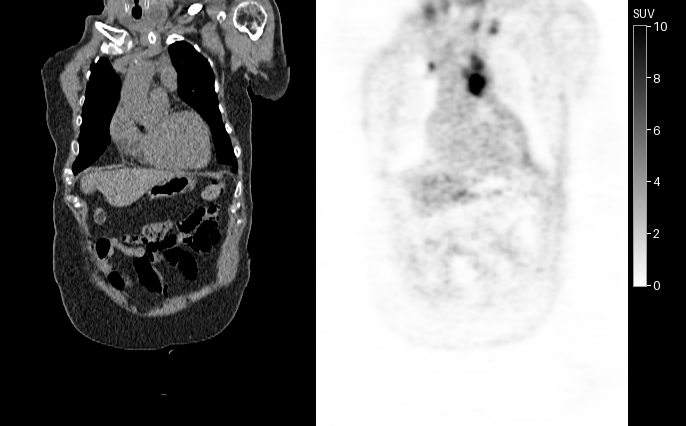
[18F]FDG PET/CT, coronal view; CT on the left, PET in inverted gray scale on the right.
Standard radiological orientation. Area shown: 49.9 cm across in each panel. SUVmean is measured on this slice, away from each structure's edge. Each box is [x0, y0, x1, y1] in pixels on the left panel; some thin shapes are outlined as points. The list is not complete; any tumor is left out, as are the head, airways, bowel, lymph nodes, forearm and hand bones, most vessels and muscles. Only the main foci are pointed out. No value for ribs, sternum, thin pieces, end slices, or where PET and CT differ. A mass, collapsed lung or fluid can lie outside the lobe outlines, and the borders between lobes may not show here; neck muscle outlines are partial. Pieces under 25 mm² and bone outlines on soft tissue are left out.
The plane lies in the front part of the trunk.
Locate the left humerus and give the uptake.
At [233, 0, 265, 40]; SUVmean about 0.9.
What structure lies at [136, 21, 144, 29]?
Left thyroid lobe.
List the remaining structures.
Left ventricle: [171, 116, 204, 162]; SUVmean about 1.9
Right atrium: [110, 109, 139, 151]; SUVmean about 1.8
Left scapula: [218, 11, 224, 20]
Liver: [80, 167, 184, 205]; SUVmean about 2.3
Sternum: [127, 41, 131, 48]
Aorta: [121, 62, 153, 125]; SUVmean about 2.4
Left ribs: [166, 36, 182, 44] and [194, 45, 199, 52] and [208, 58, 212, 67] and [214, 81, 217, 91] and [218, 105, 222, 112] and [225, 124, 229, 132] and [235, 146, 239, 157] and [235, 182, 240, 196]
Myocardium: outline 174,111 194,111 203,118 208,129 211,146 210,159 205,166 201,168 188,166 173,153 161,134 159,126 162,118; SUVmean about 2.2
Right upper lobe: [82, 58, 120, 119]; SUVmean about 0.4
Right middle lobe: [73, 109, 114, 174]; SUVmean about 0.2
Right thyroid lobe: [128, 23, 135, 29]
Left lower lobe: [229, 163, 236, 170]
Right clavicle: [96, 23, 125, 46]; SUVmean about 2.0
Right ribs: [101, 43, 109, 52] and [96, 56, 98, 61] and [86, 71, 89, 78] and [80, 96, 84, 104] and [77, 116, 81, 125] and [72, 141, 79, 153] and [65, 169, 70, 172]
Stomach: [147, 173, 195, 198]; SUVmean about 0.8; within 1 cm of its outline or inside it: peak SUV 5.4 in this picture
Left upper lobe: outline 176,41 184,41 196,53 203,56 213,73 213,93 217,98 217,110 220,121 228,135 235,164 219,162 216,157 213,129 208,125 201,113 197,112 178,95 178,73 173,67 171,54 169,53 169,45; SUVmean about 0.5
Main pulmonary artery: [149, 88, 168, 119]; SUVmean about 2.4
Left clavicle: [188, 4, 200, 14] and [148, 32, 154, 42]
Right ventricle: [138, 124, 187, 168]; SUVmean about 2.0
An area of increased uptake lies in the chest, near the midline, next to the aorta and the pulmonary artery, covering [144, 51, 174, 97]; peak over SUV 10, where the scale ends. Focal uptake in the chest, right of the midline, next to the right upper lobe, at [112, 62, 119, 70]: peak SUV 7.1 in this picture. A focus of increased uptake lies in the lower neck or upper chest, left of the midline, next to a left rib, at [172, 21, 181, 35]; peak SUV 6.6 in this picture. A focus of increased uptake lies in the lower neck, right of the midline, at [107, 0, 133, 22]; peak SUV 6.5 in this picture. A focus of increased uptake lies in the lower neck or upper chest, near the midline, at [154, 21, 163, 31]; peak SUV 5.9 in this picture. Focal uptake in the lower neck, left of the midline, at [143, 0, 168, 7]: peak SUV 5.3 in this picture.